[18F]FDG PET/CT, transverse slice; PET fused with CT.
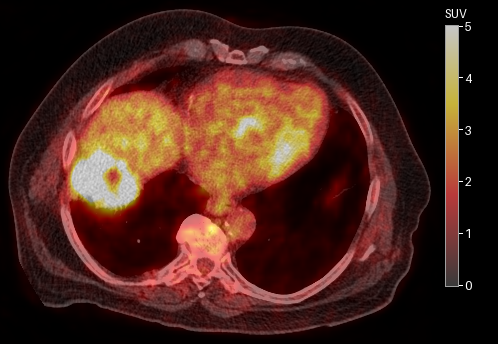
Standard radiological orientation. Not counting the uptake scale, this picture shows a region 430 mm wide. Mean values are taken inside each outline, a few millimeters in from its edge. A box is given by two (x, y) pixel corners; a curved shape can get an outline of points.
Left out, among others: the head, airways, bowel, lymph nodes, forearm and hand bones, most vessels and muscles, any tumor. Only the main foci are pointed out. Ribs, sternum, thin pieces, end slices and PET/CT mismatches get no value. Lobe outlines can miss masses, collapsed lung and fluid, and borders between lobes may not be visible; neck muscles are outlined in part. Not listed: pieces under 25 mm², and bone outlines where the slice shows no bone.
Level of the lung bases and upper abdomen.
Liver, (83, 91)-(179, 189), mean SUV 2.9. Lower lobe of the left lung (237, 153)-(368, 292): mean SUV 0.5. The lower lobe of the right lung is at (71, 173)-(205, 275), mean SUV 0.7. The middle lobe of the right lung is at (138, 69)-(171, 89) and (115, 86)-(130, 92). Upper lobe of the left lung (318, 110)-(365, 155): mean SUV 0.6. The heart muscle is at outline (292, 85) (314, 86) (324, 94) (327, 102) (324, 133) (313, 152) (290, 175) (273, 184) (258, 184) (255, 176) (270, 173) (308, 141) (317, 122) (317, 100) (308, 93) (297, 93) (271, 102) (234, 137) (231, 144) (229, 128) (255, 100), mean SUV 2.8. The left atrium is at (201, 150)-(253, 192), mean SUV 2.7. The right atrium is at (178, 102)-(225, 169), mean SUV 2.4. Left ventricle, (231, 94)-(317, 176), mean SUV 3.1. The right ventricle is at (192, 69)-(291, 132), mean SUV 2.3. Aorta (226, 208)-(256, 239): mean SUV 2.1. Left paraspinal muscles (208, 285)-(247, 310): mean SUV 1.0. The right paraspinal muscles are at (148, 282)-(193, 302), mean SUV 1.1. The left scapula is at (361, 245)-(373, 259). Sternum at (222, 50)-(250, 63). Vertebrae (parts of two levels): outline (192, 214) (210, 220) (224, 234) (224, 244) (221, 246) (223, 240) (215, 239) (217, 234) (208, 230) (207, 235) (213, 241) (206, 239) (207, 242) (205, 242) (203, 238) (200, 240) (202, 242) (196, 242) (199, 245) (196, 247) (200, 251) (212, 254) (216, 254) (222, 248) (217, 261) (220, 270) (234, 283) (236, 292) (231, 292) (219, 276) (211, 275) (215, 260) (210, 256) (197, 257) (194, 262) (199, 273) (189, 272) (179, 281) (166, 284) (166, 280) (172, 274) (187, 267) (191, 262) (192, 248) (188, 236) (185, 233) (184, 239) (178, 241) (177, 234) (183, 222) and (192, 277)-(210, 289). Right ribs: outline (111, 80) (107, 93) (96, 109) (87, 116) (83, 116) (86, 106) (95, 93) (101, 86) and (63, 133)-(74, 165) and outline (63, 208) (67, 210) (77, 239) (88, 256) (101, 271) (121, 282) (136, 282) (153, 277) (158, 271) (172, 263) (180, 255) (181, 249) (185, 251) (187, 260) (167, 275) (163, 281) (156, 284) (115, 284) (106, 281) (81, 259) (72, 246) (68, 233) (64, 229) (61, 216). The left ribs are at outline (348, 99) (356, 103) (364, 114) (370, 128) (371, 142) (366, 141) and (365, 179)-(379, 218) and outline (349, 253) (350, 259) (341, 272) (322, 289) (296, 302) (277, 302) (249, 295) (238, 289) (222, 265) (228, 254) (231, 265) (247, 282) (268, 293) (284, 296) (304, 290) (322, 279).
There is also increased uptake at (71, 148)-(136, 208) (peak above the display maximum of SUV 5).